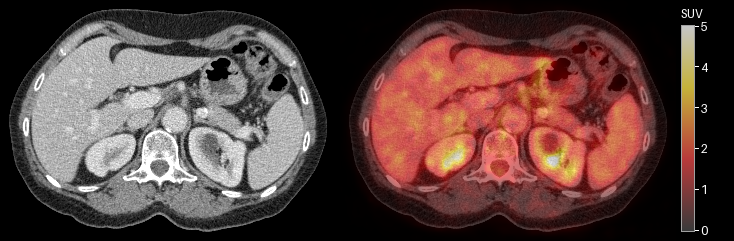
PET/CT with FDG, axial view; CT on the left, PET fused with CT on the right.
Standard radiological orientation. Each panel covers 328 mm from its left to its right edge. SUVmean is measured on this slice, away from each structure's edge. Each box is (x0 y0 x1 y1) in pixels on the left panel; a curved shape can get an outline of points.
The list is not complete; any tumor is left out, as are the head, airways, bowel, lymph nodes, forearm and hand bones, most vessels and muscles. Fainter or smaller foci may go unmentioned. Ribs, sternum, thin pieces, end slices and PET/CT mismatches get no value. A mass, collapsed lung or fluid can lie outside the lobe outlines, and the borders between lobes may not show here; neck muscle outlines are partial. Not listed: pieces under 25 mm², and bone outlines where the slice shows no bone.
Abdomen.
Outlined structures:
- Left adrenal gland: (195 114 209 124)
- Right adrenal gland: (123 126 135 132)
- Left kidney: (189 128 245 185); SUVmean about 2.6, above the liver
- Right kidney: (86 134 135 176); SUVmean about 3.1, above the liver
- Liver: (32 36 209 181); SUVmean about 2.0
- Pancreas: (207 105 240 133); SUVmean about 1.9, similar to the liver
- Spleen: (247 94 303 189); SUVmean about 2.1, similar to the liver
- Stomach: (200 56 243 104); SUVmean about 1.5, below the liver
- Aorta: (161 106 186 132); SUVmean about 1.9, similar to the liver
- Inferior vena cava: (127 109 152 128); SUVmean about 1.6, below the liver
- Portal and splenic vein: (121 91 160 108) and (235 126 254 136) and (198 108 206 116) and (92 113 97 122); SUVmean about 2.0, similar to the liver
- Left deep back muscles: (164 183 225 215); SUVmean about 0.7
- Right deep back muscles: (92 183 154 212); SUVmean about 0.7
- Vertebra: (124 131 195 182); SUVmean about 1.9
- Right ribs: (35 74 43 90) and (23 117 28 135) and (46 176 58 185) and (79 186 97 190)
- Left ribs: (301 86 308 104) and (303 133 309 150) and (261 186 276 196) and (223 191 240 196)
Increased uptake in or close to the left kidney lies at (206 155 219 166); peak over SUV 5, where the scale ends. Increased uptake in or close to the right kidney lies at (104 149 122 167); peak SUV 4.9 in this picture.